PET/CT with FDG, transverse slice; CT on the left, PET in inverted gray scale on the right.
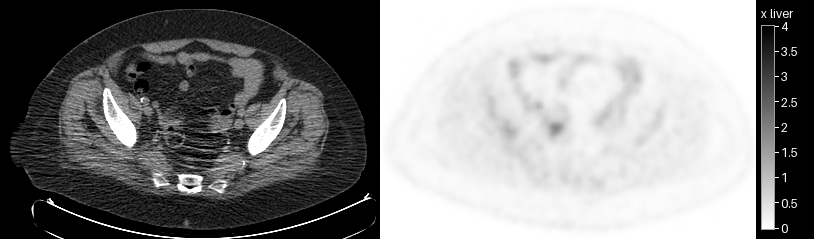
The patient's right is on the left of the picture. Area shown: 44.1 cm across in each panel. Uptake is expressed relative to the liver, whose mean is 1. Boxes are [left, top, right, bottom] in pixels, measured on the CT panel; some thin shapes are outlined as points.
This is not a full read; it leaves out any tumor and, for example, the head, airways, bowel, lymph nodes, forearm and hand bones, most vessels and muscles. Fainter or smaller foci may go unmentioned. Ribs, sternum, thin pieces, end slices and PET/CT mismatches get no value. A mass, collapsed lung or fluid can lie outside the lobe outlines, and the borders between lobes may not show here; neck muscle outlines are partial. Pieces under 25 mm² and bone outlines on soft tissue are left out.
The slice passes through the pelvis.
On this slice:
- Left external iliac artery: [238, 109, 243, 116]
- Right external iliac artery: [140, 97, 148, 104]
- Left external iliac vein: [234, 119, 243, 129]
- Right external iliac vein: [143, 105, 152, 116]
- Left gluteus maximus: outline 309,154 314,155 315,164 305,174 234,197 226,192 231,185 254,172; mean uptake 0.3 times the liver's
- Right gluteus maximus: outline 67,139 133,168 150,181 152,188 147,191 140,190 66,159 63,147; mean uptake 0.3 times the liver's
- Left gluteus medius: outline 307,94 316,97 323,120 322,131 313,150 259,164 302,127 302,102 303,96; mean uptake 0.3 times the liver's
- Right gluteus medius: [62, 84, 96, 144]; mean uptake 0.4 times the liver's
- Left gluteus minimus: outline 296,95 302,96 297,124 285,139 274,145 275,139 287,122 289,102; mean uptake 0.2 times the liver's
- Right gluteus minimus: outline 93,83 98,88 101,114 116,141 105,137 89,114 87,97 89,86; mean uptake 0.4 times the liver's
- Left iliopsoas: outline 283,84 286,85 285,93 272,112 257,127 249,126 241,115 242,110 251,105 267,103; mean uptake 0.3 times the liver's
- Right iliopsoas: outline 105,74 126,95 138,101 140,113 135,121 129,120 116,103 104,82; mean uptake 0.4 times the liver's
- Left ilium: [248, 99, 286, 154]; mean uptake 0.5 times the liver's
- Right ilium: [103, 89, 135, 146]; mean uptake 0.8 times the liver's
- Sacrum: [177, 175, 201, 192] and [153, 173, 168, 186] and [209, 181, 226, 192]; mean uptake 0.5 times the liver's